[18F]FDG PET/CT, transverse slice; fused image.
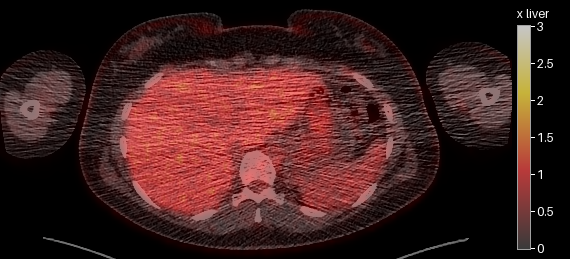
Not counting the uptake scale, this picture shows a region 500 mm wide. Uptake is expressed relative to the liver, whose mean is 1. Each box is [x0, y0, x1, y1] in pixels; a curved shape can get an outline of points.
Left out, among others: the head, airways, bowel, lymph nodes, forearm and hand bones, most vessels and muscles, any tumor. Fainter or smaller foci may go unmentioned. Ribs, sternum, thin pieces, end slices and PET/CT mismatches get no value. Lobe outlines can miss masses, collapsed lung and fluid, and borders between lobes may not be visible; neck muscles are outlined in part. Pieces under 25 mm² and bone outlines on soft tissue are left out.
The slice passes through the abdomen.
The liver is at [126, 68, 323, 210], here 1.0 times the whole liver's mean. Spleen, [298, 140, 383, 205], about 0.7 x liver. Stomach with its contents [287, 85, 355, 182]: about 0.6 x liver. Aorta, [267, 140, 286, 159], about 0.7 x liver. Left paraspinal muscles [263, 201, 308, 230]: about 0.2 x liver. Right paraspinal muscles, [212, 201, 253, 230], about 0.2 x liver. Left humerus, [478, 87, 499, 105], about 0.2 x liver. The right humerus is at [20, 100, 40, 119], about 0.2 x liver. Vertebrae (parts of two levels) [240, 151, 274, 184] and [232, 188, 282, 205] and [255, 209, 260, 220]: about 0.8 x liver. Right ribs at [146, 74, 160, 87] and [123, 103, 130, 119] and [120, 137, 125, 157] and [134, 181, 159, 208] and [192, 211, 214, 219]. Left ribs at [354, 74, 374, 90] and [385, 104, 391, 120] and [386, 138, 393, 156] and [352, 185, 376, 205] and [300, 206, 323, 216].